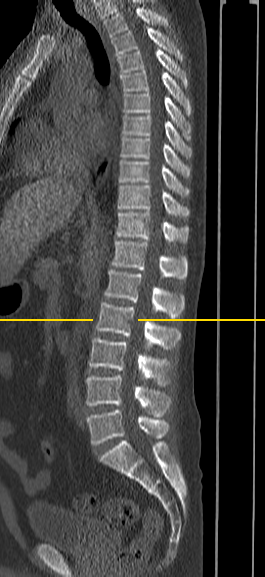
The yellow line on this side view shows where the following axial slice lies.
The line crosses the L2 vertebral body.
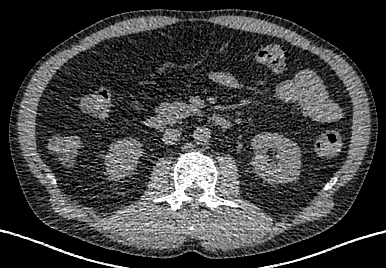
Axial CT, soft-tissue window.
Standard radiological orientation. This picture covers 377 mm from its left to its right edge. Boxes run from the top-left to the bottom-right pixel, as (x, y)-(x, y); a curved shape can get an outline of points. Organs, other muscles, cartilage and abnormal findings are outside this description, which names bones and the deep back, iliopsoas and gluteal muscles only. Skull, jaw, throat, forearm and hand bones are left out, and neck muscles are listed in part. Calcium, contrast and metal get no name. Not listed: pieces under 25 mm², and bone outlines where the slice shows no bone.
[{"structure": "L2", "location": "(156, 152)-(237, 210)"}, {"structure": "left rib 11", "location": "(324, 179)-(335, 188)"}, {"structure": "left paraspinal muscles", "location": "(201, 208)-(269, 247)"}, {"structure": "right paraspinal muscles", "location": "(109, 205)-(189, 245)"}, {"structure": "left psoas muscle", "location": "(218, 157)-(237, 195)"}, {"structure": "right psoas muscle", "location": "(150, 159)-(169, 195)"}]